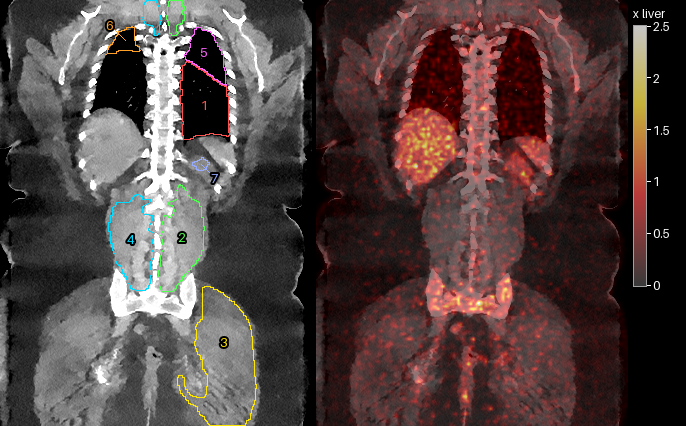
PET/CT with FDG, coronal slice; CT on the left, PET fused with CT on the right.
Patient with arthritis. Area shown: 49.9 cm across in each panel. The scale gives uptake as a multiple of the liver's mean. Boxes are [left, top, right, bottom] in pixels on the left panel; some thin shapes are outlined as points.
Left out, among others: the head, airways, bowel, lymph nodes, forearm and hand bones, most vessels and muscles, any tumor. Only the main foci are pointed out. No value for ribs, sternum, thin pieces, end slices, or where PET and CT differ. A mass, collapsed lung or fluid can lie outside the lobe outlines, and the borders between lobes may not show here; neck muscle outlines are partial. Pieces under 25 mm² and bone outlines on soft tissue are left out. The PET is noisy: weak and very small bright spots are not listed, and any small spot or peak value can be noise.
The plane lies in the back part of the trunk.
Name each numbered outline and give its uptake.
1: lower lobe of the left lung, about 0.4 x liver
2: left paraspinal muscles, about 0.2 x liver
3: left gluteus maximus, about 0.2 x liver
4: right paraspinal muscles, about 0.2 x liver
5: upper lobe of the left lung, about 0.4 x liver
6: upper lobe of the right lung, about 0.3 x liver
7: left kidney
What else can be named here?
Liver: [90, 111, 140, 180]; here 1.1 times the whole liver's mean
Lower lobe of the right lung: [91, 51, 146, 131]; about 0.4 x liver
Spleen: [204, 137, 231, 163]; about 0.8 x liver
Right gluteus maximus: [38, 279, 107, 425]; about 0.2 x liver
Left iliac bone: [180, 272, 195, 318]; about 1.0 x liver
Left pelvic bone: [184, 355, 186, 360]
Right iliac bone: [109, 267, 125, 315]; about 0.7 x liver
Right ischium: [95, 365, 106, 388]
Right pelvic bone: [112, 354, 115, 356]
Sacrum: [121, 286, 183, 318]; about 1.0 x liver
Left scapula: outline 224,10 234,17 245,15 242,21 242,31 249,37 256,50 256,64 263,77 261,90 259,90 258,72 255,68 255,54 252,46 241,33 238,24 230,19
Right scapula: outline 98,5 98,10 89,17 83,26 84,28 76,35 69,47 67,60 65,61 64,76 62,77 62,83 60,83 58,81 58,72 65,61 68,47 74,35 82,28 84,23 85,17 81,10 92,12
Vertebrae (parts of 17 levels): [161, 10, 165, 15] and [161, 21, 165, 29] and [179, 24, 182, 30] and [149, 26, 153, 30] and [158, 32, 169, 41] and [144, 34, 181, 50] and [152, 50, 159, 59] and [166, 50, 174, 58] and [168, 62, 171, 76] and [155, 64, 158, 75] and [154, 84, 158, 91] and [168, 84, 172, 94] and [154, 99, 158, 109] and [168, 99, 171, 109] and [154, 114, 157, 123] and [168, 114, 171, 124] and [152, 126, 157, 140] and [168, 127, 173, 141] and [151, 142, 156, 160] and [166, 144, 172, 161] and [149, 161, 158, 190] and [161, 164, 173, 190] and [144, 184, 151, 194] and [168, 189, 173, 196] and [149, 194, 163, 208] and [145, 204, 148, 210] and [169, 207, 172, 213] and [154, 215, 159, 229] and [154, 234, 160, 248] and [152, 252, 158, 266] and [152, 271, 155, 280]; about 0.4 x liver
Right ribs: [136, 24, 144, 29] and [104, 29, 118, 39] and [135, 35, 144, 40] and [97, 45, 107, 54] and [143, 47, 151, 56] and [146, 62, 153, 74] and [92, 64, 98, 73] and [147, 77, 153, 89] and [89, 79, 95, 86] and [86, 92, 93, 100] and [147, 94, 153, 105] and [83, 110, 88, 118] and [146, 110, 152, 118] and [144, 130, 150, 138] and [79, 132, 84, 141] and [142, 149, 148, 156] and [79, 161, 84, 168] and [136, 172, 146, 179] and [90, 180, 95, 190]
Left ribs: [186, 22, 195, 28] and [208, 29, 222, 39] and [182, 36, 189, 44] and [223, 51, 229, 60] and [177, 51, 183, 58] and [174, 65, 179, 74] and [227, 70, 234, 78] and [173, 79, 178, 89] and [228, 85, 235, 93] and [174, 95, 178, 105] and [229, 99, 234, 106] and [174, 112, 178, 120] and [229, 115, 235, 124] and [175, 131, 180, 139] and [230, 135, 235, 144] and [174, 150, 184, 160] and [229, 165, 234, 173] and [174, 174, 185, 181] and [214, 185, 220, 194]